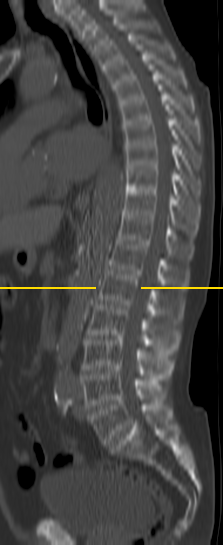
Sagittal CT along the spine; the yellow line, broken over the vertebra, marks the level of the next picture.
The slice is at L1.
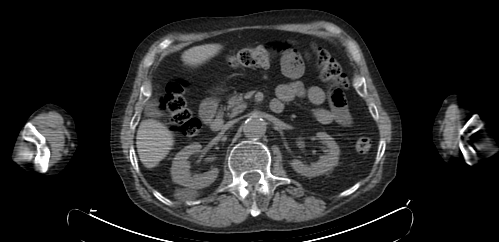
Transverse CT slice, soft-tissue window.
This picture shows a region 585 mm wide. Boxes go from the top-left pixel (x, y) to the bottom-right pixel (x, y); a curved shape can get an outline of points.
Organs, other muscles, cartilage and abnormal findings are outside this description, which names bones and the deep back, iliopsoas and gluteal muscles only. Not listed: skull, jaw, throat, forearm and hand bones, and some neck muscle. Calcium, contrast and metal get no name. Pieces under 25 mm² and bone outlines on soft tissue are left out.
Structures:
Part of T12: (251, 204) to (259, 215) and (242, 189) to (247, 196) and (259, 187) to (265, 191)
L1 vertebra: (220, 141) to (289, 198)
Left 9th rib: (370, 104) to (378, 118)
Left 10th rib: (377, 141) to (384, 160)
Left 11th rib: (341, 183) to (359, 195)
Right 9th rib: (130, 114) to (138, 127)
Right 10th rib: (130, 148) to (137, 170)
Right 11th rib: (153, 191) to (170, 204)
Right 12th rib: (187, 202) to (199, 204)
Left humerus: (460, 115) to (476, 136) and (461, 143) to (467, 159) and (472, 126) to (480, 132)
Right humerus: (24, 124) to (49, 169)
Left deep back muscles: (263, 186) to (320, 219)
Right deep back muscles: (191, 197) to (247, 224)
Left psoas: (274, 149) to (281, 172)
Right psoas: (224, 171) to (229, 181)